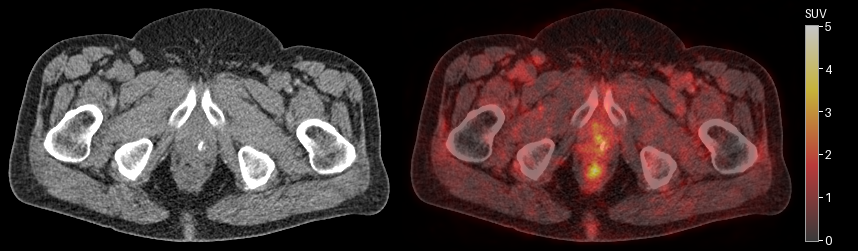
FDG PET/CT, axial view; left: CT; right: fused PET/CT.
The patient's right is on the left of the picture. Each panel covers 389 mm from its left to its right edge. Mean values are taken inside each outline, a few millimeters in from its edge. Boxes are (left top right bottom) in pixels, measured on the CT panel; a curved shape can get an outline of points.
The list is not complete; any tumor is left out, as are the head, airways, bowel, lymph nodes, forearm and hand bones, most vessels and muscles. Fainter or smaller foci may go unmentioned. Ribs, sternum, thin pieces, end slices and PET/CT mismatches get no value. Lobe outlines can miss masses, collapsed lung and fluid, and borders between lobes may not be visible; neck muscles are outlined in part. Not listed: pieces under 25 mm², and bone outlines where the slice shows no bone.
Pelvic level.
On this slice:
- Left gluteus maximus: (209 172 364 223); SUVmean about 0.6
- Right gluteus maximus: (34 158 164 222); SUVmean about 0.6
- Left iliopsoas: (294 90 322 114); SUVmean about 0.8
- Right iliopsoas: (82 78 107 99); SUVmean about 0.8
- Left ischium: (237 146 273 188); SUVmean about 0.9
- Left pubic bone: (202 89 224 131); SUVmean about 1.1
- Right ischium: (116 138 152 180); SUVmean about 0.7
- Right pubic bone: (168 89 195 128); SUVmean about 0.9
- Left femur: (296 118 354 173); SUVmean about 0.5
- Right femur: (44 104 102 161); SUVmean about 0.4